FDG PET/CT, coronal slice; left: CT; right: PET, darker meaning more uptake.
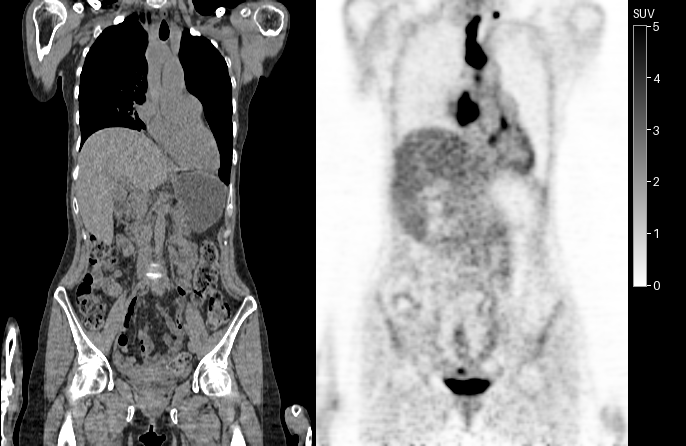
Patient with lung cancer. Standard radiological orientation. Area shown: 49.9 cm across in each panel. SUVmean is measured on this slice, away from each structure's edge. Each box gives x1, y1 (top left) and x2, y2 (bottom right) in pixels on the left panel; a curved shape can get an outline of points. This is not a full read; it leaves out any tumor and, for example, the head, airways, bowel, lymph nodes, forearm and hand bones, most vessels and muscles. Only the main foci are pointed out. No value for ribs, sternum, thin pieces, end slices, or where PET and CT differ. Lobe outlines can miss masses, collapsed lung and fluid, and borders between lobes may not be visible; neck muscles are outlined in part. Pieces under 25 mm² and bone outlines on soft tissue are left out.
The plane lies in the front part of the trunk.
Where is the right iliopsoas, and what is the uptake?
Outline 119,296 125,296 126,310 123,313 120,327 114,338 111,339 106,351 100,351 83,333 80,324 87,330 100,332 110,312 110,307 and x1=75 y1=403 x2=83 y2=417; SUVmean 1.2.
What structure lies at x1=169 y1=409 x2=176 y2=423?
Left inferior pubic (ischiopubic) ramus.
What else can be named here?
Left iliac vein: x1=148 y1=277 x2=164 y2=295; SUVmean 1.6
Left upper lobe: x1=179 y1=30 x2=231 y2=177; SUVmean 0.4
Myocardium: outline 186,120 198,122 211,131 213,138 217,141 220,154 217,170 200,170 185,164 178,147 177,129; SUVmean 3.0
Pancreas: x1=126 y1=193 x2=147 y2=218 and x1=172 y1=204 x2=185 y2=226; SUVmean 2.0
Main pulmonary artery: x1=181 y1=94 x2=201 y2=123; SUVmean 1.8
Right femur: x1=68 y1=362 x2=106 y2=402 and x1=57 y1=414 x2=75 y2=445; SUVmean 0.8
Right ventricle: x1=164 y1=127 x2=184 y2=164; SUVmean 2.3
Stomach: x1=171 y1=172 x2=225 y2=231; SUVmean 0.8
Liver: x1=77 y1=127 x2=177 y2=243; SUVmean 2.5
Aorta: x1=160 y1=62 x2=182 y2=121 and x1=154 y1=208 x2=165 y2=258; SUVmean 1.9
Left scapula: x1=241 y1=7 x2=249 y2=16
Left gluteus medius: x1=243 y1=313 x2=259 y2=378; SUVmean 0.8
Inferior vena cava: x1=138 y1=247 x2=150 y2=261
Urinary bladder: x1=129 y1=375 x2=173 y2=393; peak above SUV 5, the top of the scale
Left femur: x1=200 y1=367 x2=231 y2=394 and x1=230 y1=425 x2=245 y2=445; SUVmean 0.8
Right middle lobe: x1=79 y1=97 x2=144 y2=130; SUVmean 0.8
Left humerus: x1=253 y1=6 x2=282 y2=35; SUVmean 0.5
Right atrium: x1=147 y1=112 x2=170 y2=143; SUVmean 3.2
Vertebrae (parts of two levels): x1=146 y1=0 x2=166 y2=6 and x1=151 y1=274 x2=154 y2=276; SUVmean 2.3
Portal and splenic vein: x1=120 y1=178 x2=131 y2=186
Right ilium and acetabulum: outline 57,287 64,289 65,297 82,333 103,354 109,365 112,380 111,389 108,389 108,380 104,378 97,368 80,366 77,361 79,350 74,340 68,315 54,297; SUVmean 1.4
Left ventricle: x1=188 y1=131 x2=217 y2=168; SUVmean 2.4
Right gluteus minimus: x1=62 y1=313 x2=73 y2=372; SUVmean 0.9
Right gluteus medius: x1=45 y1=302 x2=62 y2=383; SUVmean 0.8
Gallbladder: x1=112 y1=191 x2=120 y2=200
Left iliopsoas: x1=185 y1=305 x2=229 y2=355 and x1=221 y1=405 x2=231 y2=423; SUVmean 1.1
Left clavicle: x1=216 y1=7 x2=223 y2=16
Left gluteus minimus: x1=232 y1=324 x2=246 y2=381; SUVmean 1.1
Right inferior pubic (ischiopubic) ramus: x1=127 y1=405 x2=133 y2=421
Right ribs: x1=113 y1=17 x2=123 y2=23 and x1=94 y1=26 x2=100 y2=36 and x1=82 y1=47 x2=88 y2=55 and x1=77 y1=67 x2=81 y2=76 and x1=75 y1=86 x2=78 y2=98 and x1=76 y1=112 x2=78 y2=123 and x1=76 y1=137 x2=79 y2=147 and x1=73 y1=167 x2=76 y2=177 and x1=73 y1=197 x2=76 y2=213
Left iliac artery: x1=163 y1=270 x2=171 y2=289
Right humerus: x1=33 y1=0 x2=65 y2=61; SUVmean 0.7
Left ilium and acetabulum: outline 246,296 253,298 255,308 240,322 232,339 231,348 226,356 225,368 212,368 201,378 197,378 196,387 198,389 193,391 192,382 197,365 205,354 218,344 229,329; SUVmean 1.5
Right iliac artery: outline 144,277 146,279 145,284 142,288 135,290 135,295 127,306 127,298 129,297 134,287 140,281 142,281
Right common iliac vein: x1=136 y1=268 x2=144 y2=284
Left lower lobe: x1=219 y1=174 x2=229 y2=183
Left ribs: x1=190 y1=28 x2=199 y2=35 and x1=211 y1=39 x2=217 y2=48 and x1=225 y1=58 x2=229 y2=66 and x1=230 y1=77 x2=234 y2=87 and x1=232 y1=99 x2=234 y2=111 and x1=232 y1=122 x2=235 y2=138 and x1=232 y1=148 x2=235 y2=162 and x1=228 y1=184 x2=231 y2=207
Right upper lobe: x1=79 y1=15 x2=146 y2=104 and x1=140 y1=15 x2=143 y2=21 and x1=147 y1=15 x2=148 y2=20; SUVmean 0.6
Right clavicle: x1=88 y1=0 x2=100 y2=8
Right lower lobe: x1=80 y1=112 x2=135 y2=145; SUVmean 0.6
Left external iliac vein: x1=188 y1=341 x2=194 y2=351
Right scapula: x1=73 y1=2 x2=82 y2=12
Increased uptake in the chest, near the midline, next to the aorta and the right upper lobe covers x1=149 y1=15 x2=171 y2=70 (peak above SUV 5, the top of the scale). A focus of increased uptake lies in the chest, near the midline, next to the right upper lobe and the aorta, at x1=138 y1=92 x2=161 y2=117; peak above SUV 5, the top of the scale. There is a focus of increased uptake in the lower neck or upper chest, left of the midline (peak above SUV 5, the top of the scale), at x1=177 y1=11 x2=182 y2=18. Focal uptake in the chest, near the midline, next to the aorta, at x1=158 y1=75 x2=163 y2=80: peak SUV 4.9 in this picture.